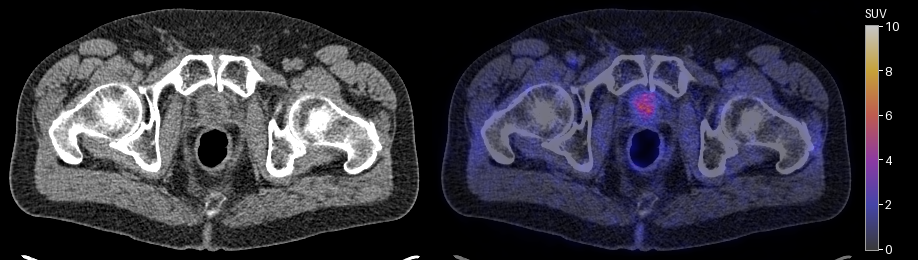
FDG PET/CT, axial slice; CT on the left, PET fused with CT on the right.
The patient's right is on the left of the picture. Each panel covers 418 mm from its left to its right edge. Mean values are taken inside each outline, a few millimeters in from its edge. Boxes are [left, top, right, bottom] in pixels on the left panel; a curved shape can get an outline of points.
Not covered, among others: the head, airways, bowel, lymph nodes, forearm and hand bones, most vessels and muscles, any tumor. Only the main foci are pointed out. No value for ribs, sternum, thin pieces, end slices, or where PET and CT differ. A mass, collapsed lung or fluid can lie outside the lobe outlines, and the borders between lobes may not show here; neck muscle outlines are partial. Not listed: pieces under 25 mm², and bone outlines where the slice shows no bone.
The slice passes through the pelvis.
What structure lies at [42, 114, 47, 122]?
Right gluteus medius.
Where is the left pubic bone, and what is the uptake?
At [217, 55, 261, 96]; SUVmean about 0.8.
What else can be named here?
Right iliopsoas: [100, 57, 133, 76]; SUVmean about 0.9
Right gluteus maximus: [39, 158, 190, 224]; SUVmean about 0.6
Left acetabulum and ischium: [266, 118, 305, 177]; SUVmean about 0.4
Left femur: [287, 93, 381, 173]; SUVmean about 0.5
Right acetabulum, ischium and pubic bone: outline 186,55 210,55 215,77 212,83 188,94 177,91 173,83 162,86 156,101 161,163 156,171 143,170 111,143 149,122 151,109 146,95 140,93 140,86 145,88 161,81; SUVmean about 0.6
Right femoral vein: [143, 55, 153, 63]
Coccyx or lowest sacrum: [206, 201, 216, 214]
Right femoral artery: [134, 51, 142, 62]
Left femoral vein: [283, 60, 293, 70]
Left iliopsoas: [300, 68, 345, 102]; SUVmean about 0.9
Left femoral artery: [293, 58, 302, 68]
Left gluteus maximus: [231, 166, 389, 225]; SUVmean about 0.6
Right femur: [49, 82, 142, 163]; SUVmean about 0.6
Urinary bladder: [197, 87, 231, 108]; peak SUV 5.3 in this picture